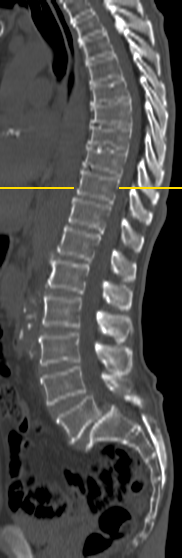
Sagittal CT along the spine; the yellow line, broken over the vertebra, marks the level of the next picture.
The line crosses the T10 vertebral body.
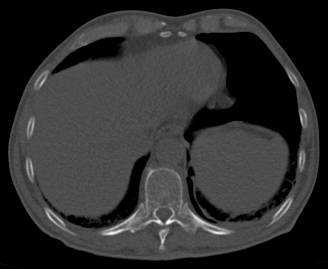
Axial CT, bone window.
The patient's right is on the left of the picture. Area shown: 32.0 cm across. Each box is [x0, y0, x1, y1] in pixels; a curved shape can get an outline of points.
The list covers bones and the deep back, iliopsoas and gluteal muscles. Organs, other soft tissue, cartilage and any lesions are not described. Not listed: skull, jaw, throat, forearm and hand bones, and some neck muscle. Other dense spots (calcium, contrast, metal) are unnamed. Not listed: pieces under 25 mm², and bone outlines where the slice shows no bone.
Part of T9: [158, 227, 168, 246]. T10 vertebra at [131, 167, 196, 231]. Left deep back muscles at [167, 229, 219, 248]. Right deep back muscles at [114, 229, 157, 249]. The right ribs are at [72, 35, 86, 48] and [34, 70, 48, 89] and [27, 117, 34, 139] and [26, 158, 33, 182] and outline 141,204 143,204 144,212 129,230 114,234 99,233 128,219 and [46, 209, 76, 236]. The left ribs are at [286, 69, 297, 86] and [298, 109, 307, 128] and [298, 150, 303, 171] and [269, 198, 291, 225] and outline 185,204 201,220 233,232 217,234 196,227 184,214.